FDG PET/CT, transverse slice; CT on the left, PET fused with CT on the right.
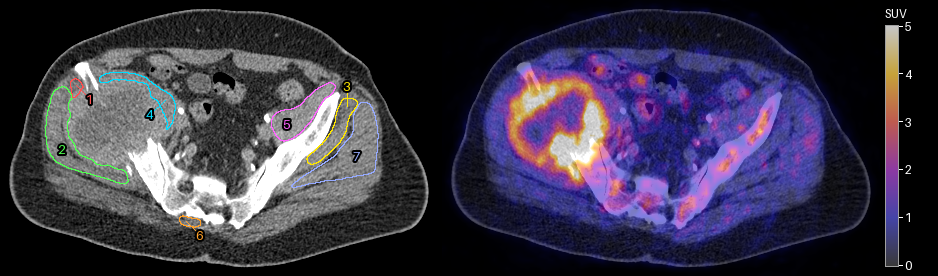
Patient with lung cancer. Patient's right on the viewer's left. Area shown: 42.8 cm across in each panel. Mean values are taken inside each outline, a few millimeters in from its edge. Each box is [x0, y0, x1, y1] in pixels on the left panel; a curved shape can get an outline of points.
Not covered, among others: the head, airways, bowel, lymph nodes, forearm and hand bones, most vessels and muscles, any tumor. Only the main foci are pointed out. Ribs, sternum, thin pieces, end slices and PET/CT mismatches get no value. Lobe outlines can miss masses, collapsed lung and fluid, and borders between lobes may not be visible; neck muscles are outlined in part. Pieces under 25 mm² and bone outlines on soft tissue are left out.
The slice passes through the pelvis.
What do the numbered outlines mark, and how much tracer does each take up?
1: right gluteus minimus
2: right gluteus medius, SUVmean 1.2
3: left gluteus minimus, SUVmean 0.9
4: right iliopsoas, SUVmean 1.5
5: left iliopsoas, SUVmean 1.2
6: right deep back muscles
7: left gluteus medius, SUVmean 1.2
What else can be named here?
Left iliac artery: [264, 112, 274, 122]
Right iliac artery: [175, 101, 183, 112]
Left iliac vein: [259, 123, 272, 138]
Right iliac vein: [176, 115, 187, 128]
Left gluteus maximus: outline 372,173 373,184 359,201 291,223 259,239 245,237 244,230 251,222 295,196 338,180; SUVmean 0.9
Right gluteus maximus: outline 49,164 106,190 154,204 163,215 163,225 152,226 71,199 48,182 45,168; SUVmean 0.8
Left ilium: outline 336,92 334,115 323,140 301,158 294,171 270,190 266,202 256,211 255,190 267,161 281,144 307,129 325,99; SUVmean 2.1
Right ilium: [127, 138, 163, 200] and [74, 63, 98, 91]; SUVmean 1.9
Sacrum: outline 159,147 170,163 183,173 175,185 184,195 189,195 195,188 191,180 195,176 206,176 224,184 228,200 241,198 247,194 248,180 263,167 254,187 255,211 238,228 228,222 233,209 226,203 201,206 205,215 215,210 221,215 221,223 209,220 207,223 201,217 187,215 186,211 177,214 165,211 161,203 165,169; SUVmean 2.0
There is increased uptake at [107, 100, 163, 179], [73, 84, 116, 122] and [123, 83, 129, 87] (brightest of these: peak above SUV 5, the top of the scale).